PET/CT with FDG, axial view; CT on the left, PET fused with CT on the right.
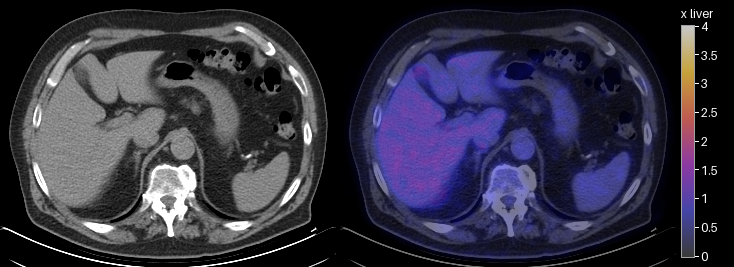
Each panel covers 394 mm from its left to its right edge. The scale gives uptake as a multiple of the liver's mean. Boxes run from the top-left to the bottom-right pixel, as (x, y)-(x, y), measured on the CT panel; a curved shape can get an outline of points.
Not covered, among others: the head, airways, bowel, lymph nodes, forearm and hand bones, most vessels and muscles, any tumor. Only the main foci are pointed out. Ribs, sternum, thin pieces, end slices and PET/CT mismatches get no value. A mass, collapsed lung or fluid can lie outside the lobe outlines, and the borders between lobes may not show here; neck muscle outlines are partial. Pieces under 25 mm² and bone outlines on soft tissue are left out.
The slice passes through the abdomen.
Outlined structures:
Right adrenal gland: (132, 149)-(145, 174)
Gallbladder: (75, 68)-(85, 79)
Liver: (38, 68)-(165, 206) and (76, 51)-(162, 103); here 1.0 times the whole liver's mean
Spleen: (232, 152)-(289, 211); mean uptake 0.7 times the liver's
Stomach: outline (175, 59) (193, 63) (205, 75) (217, 79) (229, 90) (239, 112) (238, 131) (229, 142) (219, 142) (214, 134) (212, 107) (202, 92) (191, 85) (168, 87) (159, 83) (164, 66); mean uptake 0.5 times the liver's
Aorta: (171, 135)-(194, 158); mean uptake 0.8 times the liver's
Inferior vena cava: (132, 131)-(158, 147); mean uptake 0.8 times the liver's
Portal and splenic vein: (105, 112)-(131, 126)
Left deep back muscles: (175, 214)-(226, 240); mean uptake 0.3 times the liver's
Right deep back muscles: (112, 214)-(163, 241); mean uptake 0.4 times the liver's
Vertebrae (parts of two levels): (147, 165)-(193, 218) and outline (158, 209) (164, 210) (167, 213) (176, 209) (182, 211) (172, 218) (172, 235) (168, 235) (167, 224) (163, 217) (156, 212); mean uptake 0.6 times the liver's
Right ribs: (48, 81)-(54, 85) and (33, 106)-(40, 126) and (34, 164)-(47, 194) and (144, 194)-(150, 204) and (84, 222)-(112, 231)
Left ribs: (292, 72)-(306, 93) and (304, 124)-(310, 144) and (281, 179)-(299, 204) and (225, 222)-(251, 229)